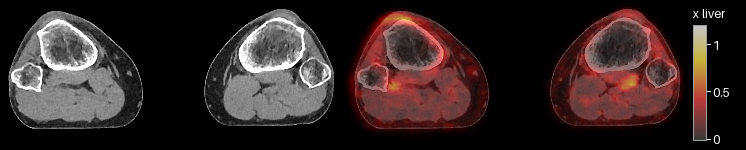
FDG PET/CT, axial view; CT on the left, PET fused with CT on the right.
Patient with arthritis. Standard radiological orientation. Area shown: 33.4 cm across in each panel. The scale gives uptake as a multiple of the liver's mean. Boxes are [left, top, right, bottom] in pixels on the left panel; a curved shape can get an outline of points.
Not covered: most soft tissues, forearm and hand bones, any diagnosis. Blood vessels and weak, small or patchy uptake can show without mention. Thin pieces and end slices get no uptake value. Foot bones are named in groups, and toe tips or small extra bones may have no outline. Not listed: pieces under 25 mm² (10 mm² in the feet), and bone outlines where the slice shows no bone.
Lower legs.
Left fibula, [300, 59, 330, 87], mean uptake 0.1 times the liver's. Right fibula [11, 65, 41, 90]: mean uptake 0.1 times the liver's. The left tibia is at [239, 16, 305, 72], mean uptake 0.1 times the liver's. Right tibia, [37, 18, 96, 70], mean uptake 0.1 times the liver's.